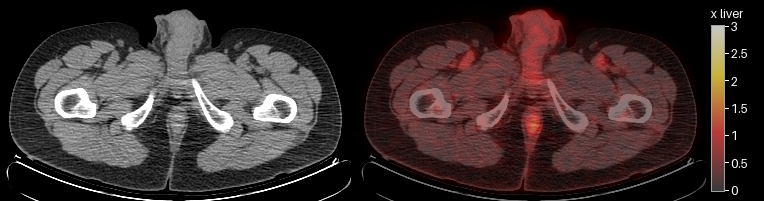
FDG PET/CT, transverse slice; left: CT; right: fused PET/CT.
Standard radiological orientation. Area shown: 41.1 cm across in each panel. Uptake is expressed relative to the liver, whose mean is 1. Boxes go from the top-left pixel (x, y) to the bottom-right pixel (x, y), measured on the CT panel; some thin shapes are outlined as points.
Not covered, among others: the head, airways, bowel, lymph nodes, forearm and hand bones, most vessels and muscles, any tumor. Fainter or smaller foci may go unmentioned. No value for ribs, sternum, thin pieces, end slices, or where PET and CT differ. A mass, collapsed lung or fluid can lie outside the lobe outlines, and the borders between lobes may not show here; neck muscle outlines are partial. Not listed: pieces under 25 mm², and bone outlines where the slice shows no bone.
Pelvic level.
On this slice:
Left gluteus maximus: (199, 131) to (299, 171); about 0.3 x liver
Right gluteus maximus: (52, 123) to (145, 165); about 0.3 x liver
Left ischiopubic ramus and ischium: outline (192, 79) (216, 108) (231, 117) (232, 124) (227, 131) (216, 129) (208, 121) (191, 84); about 0.2 x liver
Right ischiopubic ramus and ischium: (122, 92) to (153, 130); about 0.4 x liver
Left femur: (254, 94) to (296, 122); about 0.3 x liver
Right femur: (54, 88) to (95, 117); about 0.3 x liver